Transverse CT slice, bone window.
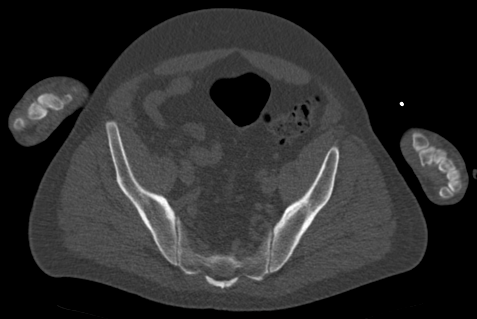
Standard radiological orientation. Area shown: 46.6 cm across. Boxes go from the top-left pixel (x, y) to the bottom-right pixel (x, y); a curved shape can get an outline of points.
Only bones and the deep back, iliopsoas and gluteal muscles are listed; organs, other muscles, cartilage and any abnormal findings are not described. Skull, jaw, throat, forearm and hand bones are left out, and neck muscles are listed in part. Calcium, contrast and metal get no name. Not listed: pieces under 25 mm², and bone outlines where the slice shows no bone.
Pelvic level.
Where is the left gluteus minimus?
At (320, 150) to (357, 220).
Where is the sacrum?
Outline (177, 219) (188, 247) (204, 258) (214, 254) (234, 256) (240, 262) (254, 258) (270, 231) (268, 272) (260, 280) (254, 280) (244, 275) (243, 266) (237, 267) (234, 270) (237, 280) (223, 287) (206, 280) (204, 276) (208, 267) (199, 261) (196, 266) (200, 272) (184, 272) (177, 264).
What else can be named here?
Right gluteus minimus: outline (97, 134) (102, 134) (105, 139) (114, 180) (133, 205) (134, 213) (118, 206) (104, 189) (94, 153)
Right ilium: outline (111, 121) (116, 122) (134, 176) (144, 187) (165, 197) (173, 210) (177, 236) (174, 260) (169, 261) (158, 249) (137, 208) (117, 183) (106, 132) (106, 122)
Left gluteus medius: outline (357, 151) (364, 151) (370, 157) (387, 194) (387, 221) (379, 229) (362, 235) (309, 246) (312, 236) (342, 213) (357, 196)
Left deep back muscles: (241, 284) to (248, 287)
Left iliopsoas: (277, 131) to (333, 200)
Right gluteus medius: outline (84, 144) (90, 144) (100, 192) (121, 214) (142, 227) (145, 237) (131, 237) (113, 224) (71, 215) (64, 210) (63, 188) (67, 174) (75, 153)
Right iliopsoas: (121, 130) to (174, 192)
Left gluteus maximus: outline (377, 230) (385, 230) (388, 234) (387, 247) (379, 257) (314, 278) (285, 292) (269, 293) (266, 290) (269, 282) (314, 254)
Left ilium: outline (334, 144) (339, 151) (339, 160) (330, 198) (300, 236) (288, 260) (271, 272) (269, 253) (274, 227) (284, 210) (314, 181) (326, 153)
Right gluteus maximus: outline (64, 213) (100, 225) (149, 258) (170, 265) (176, 273) (177, 283) (173, 286) (157, 283) (139, 273) (72, 249) (64, 240) (61, 223)